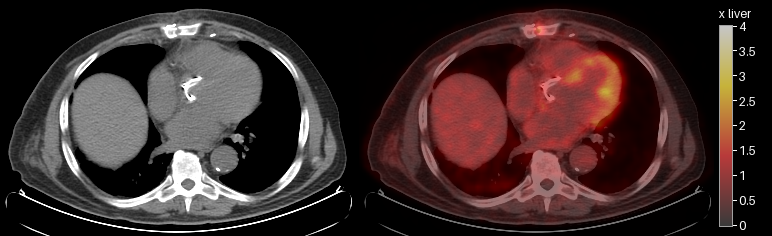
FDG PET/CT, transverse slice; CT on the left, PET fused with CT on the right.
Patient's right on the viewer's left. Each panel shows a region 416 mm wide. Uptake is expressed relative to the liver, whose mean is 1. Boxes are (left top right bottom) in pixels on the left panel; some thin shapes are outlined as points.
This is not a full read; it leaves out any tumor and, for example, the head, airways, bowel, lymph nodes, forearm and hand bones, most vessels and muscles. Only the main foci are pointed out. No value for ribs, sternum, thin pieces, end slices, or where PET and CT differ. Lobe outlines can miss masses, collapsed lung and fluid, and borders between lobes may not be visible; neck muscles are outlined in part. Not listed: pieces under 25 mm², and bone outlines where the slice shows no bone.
Level of the lung bases and upper abdomen.
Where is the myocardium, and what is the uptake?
Outline 231,57 243,57 253,63 260,74 261,93 252,112 239,121 229,123 225,118 240,110 251,96 252,80 249,73 242,66 234,65 211,84 204,84 200,79; mean uptake 1.9 times the liver's.
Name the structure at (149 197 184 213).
Right deep back muscles, mean uptake 0.5 times the liver's.
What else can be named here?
Vertebrae (parts of two levels): (158 152 217 200) and (186 197 190 209); mean uptake 0.7 times the liver's
Left deep back muscles: (192 196 230 212); mean uptake 0.4 times the liver's
Right atrium: (146 67 176 119); mean uptake 1.0 times the liver's
Right ventricle: (174 43 231 78); mean uptake 1.0 times the liver's
Right ribs: (75 54 95 77) and (60 100 67 131) and (63 146 78 176) and outline 169,175 172,182 157,197 130,206 115,204 116,200 135,199 151,192
Left ventricle: (196 66 251 118); mean uptake 1.1 times the liver's
Liver: (72 73 148 167); here 1.0 times the whole liver's mean
Sternum: (164 24 197 37)
Right lower lobe: (76 126 171 197); mean uptake 0.6 times the liver's
Aorta: (210 145 237 172); mean uptake 0.8 times the liver's
Left atrium: (166 103 222 145); mean uptake 0.9 times the liver's
Left upper lobe: outline 243,41 258,45 286,67 298,96 299,115 278,115 258,121 269,100 270,77 264,59 243,47; mean uptake 0.2 times the liver's
Left ribs: (273 51 297 78) and (298 112 307 146) and outline 296,162 300,164 294,176 281,189 272,194 278,189 281,178 and outline 204,173 218,184 246,196 246,200 219,193 203,180
Left lower lobe: (220 116 300 193); mean uptake 0.3 times the liver's
Right middle lobe: outline 142,44 155,45 163,50 162,56 146,72 145,101 131,80 117,72 92,71 80,79 83,71 104,54 117,48; mean uptake 0.3 times the liver's